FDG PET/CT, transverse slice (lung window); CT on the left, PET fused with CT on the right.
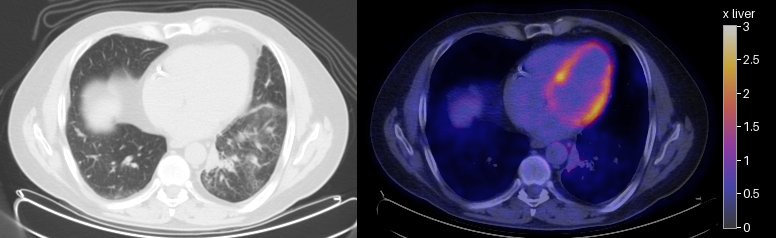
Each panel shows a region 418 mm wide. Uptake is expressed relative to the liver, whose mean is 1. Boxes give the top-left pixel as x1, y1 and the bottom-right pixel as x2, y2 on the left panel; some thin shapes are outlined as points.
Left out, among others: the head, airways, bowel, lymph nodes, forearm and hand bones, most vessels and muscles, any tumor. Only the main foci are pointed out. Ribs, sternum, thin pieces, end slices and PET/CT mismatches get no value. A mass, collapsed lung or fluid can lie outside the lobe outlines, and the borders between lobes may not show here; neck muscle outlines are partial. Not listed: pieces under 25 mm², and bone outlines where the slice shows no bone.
Level of the lung bases and upper abdomen.
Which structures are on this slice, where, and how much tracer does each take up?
[{"structure": "liver", "location": "x1=90 y1=101 x2=118 y2=123"}, {"structure": "lower lobe of the left lung", "location": "x1=200 y1=109 x2=286 y2=202", "uptake": "about 0.3 x liver"}, {"structure": "lower lobe of the right lung", "location": "x1=65 y1=95 x2=165 y2=200", "uptake": "about 0.3 x liver"}, {"structure": "middle lobe of the right lung", "location": "x1=69 y1=34 x2=167 y2=99", "uptake": "about 0.1 x liver"}, {"structure": "upper lobe of the left lung", "location": "x1=241 y1=46 x2=286 y2=115", "uptake": "about 0.2 x liver"}, {"structure": "heart muscle", "location": "outline 227,45 239,47 246,54 250,66 249,87 244,103 236,115 215,126 213,123 230,109 239,94 243,76 243,65 239,56 234,52 218,55 186,103 183,94 204,60 219,47", "uptake": "about 2.0 x liver"}, {"structure": "left atrium", "location": "x1=169 y1=107 x2=211 y2=139", "uptake": "about 0.7 x liver"}, {"structure": "right atrium", "location": "x1=141 y1=76 x2=181 y2=127", "uptake": "about 0.6 x liver"}, {"structure": "left ventricle", "location": "x1=187 y1=53 x2=242 y2=123", "uptake": "about 0.8 x liver"}, {"structure": "right ventricle", "location": "x1=159 y1=44 x2=217 y2=97", "uptake": "about 0.7 x liver"}, {"structure": "aorta", "location": "x1=184 y1=142 x2=206 y2=164", "uptake": "about 0.6 x liver"}, {"structure": "left paraspinal muscles", "location": "x1=177 y1=202 x2=217 y2=220", "uptake": "about 0.4 x liver"}, {"structure": "right paraspinal muscles", "location": "x1=133 y1=201 x2=167 y2=219", "uptake": "about 0.4 x liver"}, {"structure": "left scapula", "location": "x1=295 y1=125 x2=318 y2=162"}, {"structure": "right scapula", "location": "x1=34 y1=125 x2=51 y2=153"}, {"structure": "sternum", "location": "x1=164 y1=24 x2=191 y2=38"}, {"structure": "vertebrae (parts of three levels)", "location": "x1=159 y1=157 x2=188 y2=178 and x1=162 y1=176 x2=187 y2=184 and x1=159 y1=190 x2=164 y2=196 and x1=179 y1=190 x2=185 y2=196 and x1=157 y1=196 x2=187 y2=206 and x1=169 y1=208 x2=173 y2=215"}, {"structure": "right ribs", "location": "x1=72 y1=43 x2=88 y2=61 and x1=58 y1=97 x2=64 y2=126 and x1=64 y1=149 x2=75 y2=177 and outline 156,179 158,186 147,198 133,205 119,206 148,190"}, {"structure": "left ribs", "location": "outline 274,46 280,52 286,65 289,77 288,86 280,63 271,47 and x1=283 y1=122 x2=294 y2=162 and x1=187 y1=182 x2=205 y2=201 and outline 272,183 275,185 274,188 258,206 248,211 239,211 258,197"}]